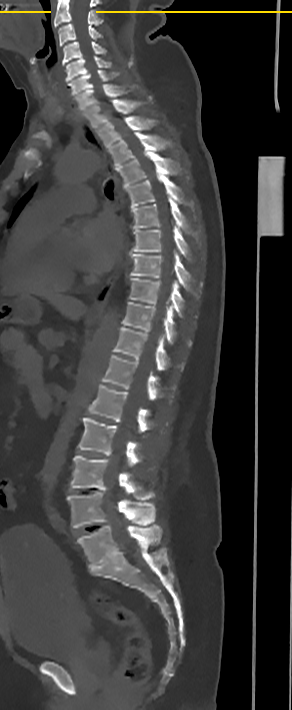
The yellow line on this side view shows where the following axial slice lies.
Level: C2.
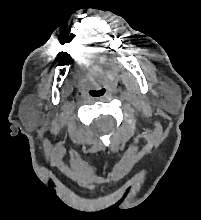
CT, axial slice, soft-tissue window.
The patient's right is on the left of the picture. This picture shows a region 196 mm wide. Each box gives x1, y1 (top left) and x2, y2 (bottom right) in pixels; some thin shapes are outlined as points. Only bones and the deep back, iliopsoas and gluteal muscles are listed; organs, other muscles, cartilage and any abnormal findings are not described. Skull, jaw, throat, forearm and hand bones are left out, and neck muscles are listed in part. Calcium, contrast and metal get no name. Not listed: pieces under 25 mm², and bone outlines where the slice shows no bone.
Anatomy:
- C2: outline 100,101 104,104 122,102 117,109 126,116 112,133 108,147 95,135 111,133 116,119 111,114 92,118 87,130 77,112 80,107 91,107